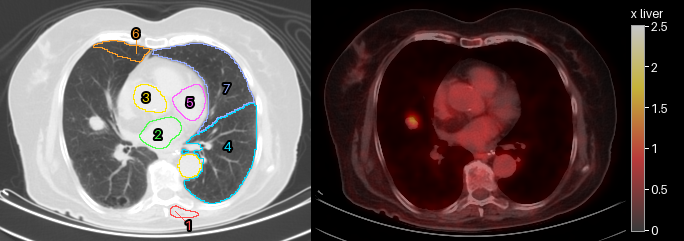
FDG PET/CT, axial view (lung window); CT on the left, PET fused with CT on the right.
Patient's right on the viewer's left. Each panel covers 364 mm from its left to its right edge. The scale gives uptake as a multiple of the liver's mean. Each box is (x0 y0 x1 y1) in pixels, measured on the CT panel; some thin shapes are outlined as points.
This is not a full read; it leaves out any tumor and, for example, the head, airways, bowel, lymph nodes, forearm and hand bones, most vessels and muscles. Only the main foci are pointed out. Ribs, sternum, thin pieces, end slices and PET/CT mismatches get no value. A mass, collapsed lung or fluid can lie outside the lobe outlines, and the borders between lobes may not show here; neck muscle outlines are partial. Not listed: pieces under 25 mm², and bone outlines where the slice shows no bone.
Chest.
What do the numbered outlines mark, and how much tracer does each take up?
1: left deep back muscles
2: left atrium, mean uptake 0.7 times the liver's
3: aorta, mean uptake 0.7 times the liver's
4: left lower lobe, mean uptake 0.2 times the liver's
5: myocardium
6: right upper lobe
7: left upper lobe, mean uptake 0.1 times the liver's
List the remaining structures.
Right lower lobe: (70 139 157 208); mean uptake 0.2 times the liver's
Right middle lobe: (63 46 138 154); mean uptake 0.2 times the liver's
Right atrium: (116 80 131 116); mean uptake 0.7 times the liver's
Right ventricle: (154 66 183 96); mean uptake 0.6 times the liver's
Right deep back muscles: (138 206 161 218)
Sternum: (145 38 168 47)
Vertebrae (parts of two levels): (143 162 192 209) and (164 208 167 215); mean uptake 0.7 times the liver's
Right ribs: (95 35 106 40) and (58 77 65 104) and (60 136 69 165) and (80 191 103 212) and (130 199 147 212)
Left ribs: (205 38 230 52) and (244 69 252 85) and (257 97 261 115) and (255 137 261 164) and (199 201 229 209)